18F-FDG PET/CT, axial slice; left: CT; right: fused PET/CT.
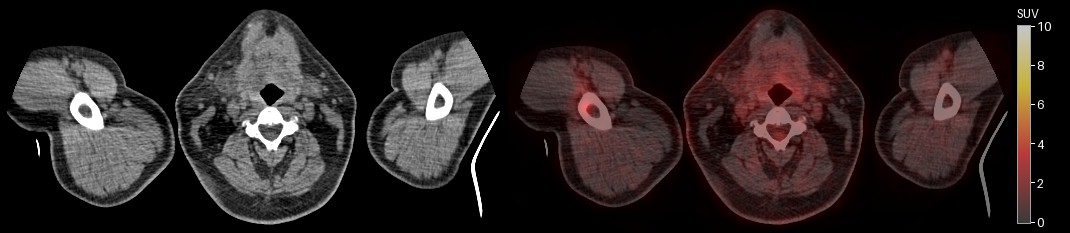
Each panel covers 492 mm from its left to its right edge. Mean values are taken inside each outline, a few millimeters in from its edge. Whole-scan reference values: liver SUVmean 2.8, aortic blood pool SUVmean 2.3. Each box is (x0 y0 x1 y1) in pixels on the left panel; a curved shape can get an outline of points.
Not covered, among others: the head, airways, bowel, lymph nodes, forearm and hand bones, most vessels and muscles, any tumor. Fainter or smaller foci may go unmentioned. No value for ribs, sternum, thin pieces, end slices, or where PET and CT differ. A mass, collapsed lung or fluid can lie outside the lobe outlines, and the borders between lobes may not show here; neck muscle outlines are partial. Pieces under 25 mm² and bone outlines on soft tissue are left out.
Middle of the neck.
The left humerus is at (426 83 452 121), SUVmean 0.9. Right humerus, (70 92 103 130), SUVmean 1.6. The cervical vertebra is at outline 266,108 274,108 284,122 297,117 294,132 282,136 275,149 269,149 257,136 250,136 246,132 247,126 242,125 244,120 254,125, SUVmean 1.3.